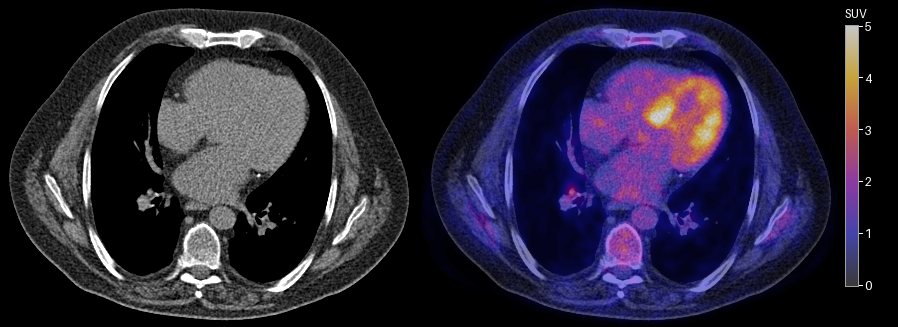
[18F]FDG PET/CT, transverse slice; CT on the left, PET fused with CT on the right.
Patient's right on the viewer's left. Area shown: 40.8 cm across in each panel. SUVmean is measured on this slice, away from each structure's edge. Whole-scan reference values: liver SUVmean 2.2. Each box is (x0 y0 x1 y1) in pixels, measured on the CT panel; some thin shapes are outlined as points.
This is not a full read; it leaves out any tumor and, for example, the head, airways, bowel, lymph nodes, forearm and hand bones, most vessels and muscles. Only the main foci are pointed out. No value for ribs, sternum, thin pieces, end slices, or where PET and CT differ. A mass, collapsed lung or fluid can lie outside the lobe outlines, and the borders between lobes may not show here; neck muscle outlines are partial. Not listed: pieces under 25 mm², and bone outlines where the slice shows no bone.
Thoracic level.
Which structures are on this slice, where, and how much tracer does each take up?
Outlined structures:
Lower lobe of the left lung: (230 183 329 282); mean SUV 0.4, well below the liver
Lower lobe of the right lung: (91 169 182 274); mean SUV 0.4, well below the liver
Middle lobe of the right lung: (91 44 192 180); mean SUV 0.4, well below the liver
Upper lobe of the left lung: outline 273,52 285,52 295,57 312,75 321,92 330,126 330,177 329,183 311,182 272,202 262,203 248,197 290,159 311,117 310,100 296,72; mean SUV 0.5, well below the liver
Heart muscle: outline 274,77 292,78 301,86 307,100 306,127 285,162 275,170 262,171 251,163 272,157 290,134 296,116 293,94 284,87 271,88 249,119 244,122 220,121 254,86; mean SUV 3.2, above the liver
Left atrium: (176 144 250 199); mean SUV 1.7, below the liver
Right atrium: (156 100 207 151); mean SUV 1.7, below the liver
Left ventricle: (219 88 295 162); mean SUV 2.9, above the liver
Right ventricle: (186 60 273 125); mean SUV 1.9, similar to the liver
Aorta: (210 206 236 230); mean SUV 1.6, below the liver
Left paraspinal muscles: (206 286 244 304); mean SUV 0.6
Right paraspinal muscles: (151 283 192 299); mean SUV 0.6
Left scapula: (334 200 365 242)
Right scapula: (46 176 70 216)
Sternum: (205 32 240 45)
Vertebrae (parts of two levels): (183 225 219 268) and (180 275 221 287) and (196 291 201 297); mean SUV 2.0
Right ribs: outline 129,55 127,63 110,84 101,107 97,110 97,103 106,80 111,72 and (83 154 90 207) and outline 91,231 113,261 113,267 116,273 121,275 121,279 111,273 103,264 91,240 and (169 260 182 277)
Left ribs: (316 77 336 136) and (325 180 335 224) and outline 310,257 307,267 289,287 278,291 266,290 295,271